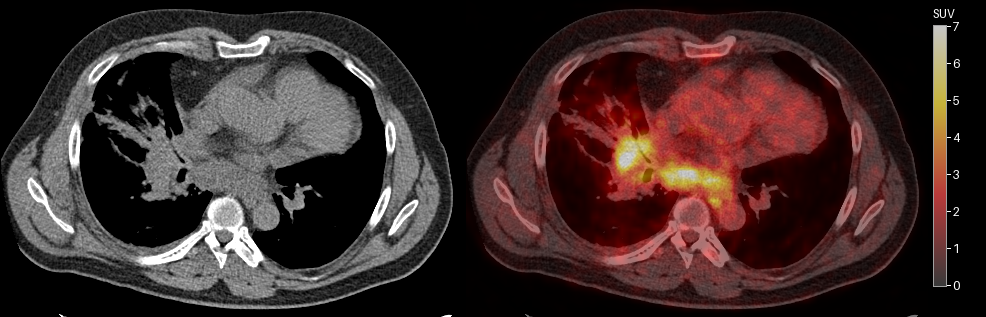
FDG PET/CT, transverse slice; left: CT; right: fused PET/CT.
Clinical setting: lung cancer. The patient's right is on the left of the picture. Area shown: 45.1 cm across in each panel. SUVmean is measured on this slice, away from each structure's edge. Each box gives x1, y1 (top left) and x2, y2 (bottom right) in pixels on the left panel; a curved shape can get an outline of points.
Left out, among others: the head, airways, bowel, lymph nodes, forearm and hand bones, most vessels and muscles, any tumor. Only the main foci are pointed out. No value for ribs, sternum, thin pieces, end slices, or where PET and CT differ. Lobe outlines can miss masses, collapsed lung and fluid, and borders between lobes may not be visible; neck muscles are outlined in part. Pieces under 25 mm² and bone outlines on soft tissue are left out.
Chest.
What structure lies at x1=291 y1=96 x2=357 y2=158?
Heart muscle, mean SUV 1.8.
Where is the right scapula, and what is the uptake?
Outline 29,179 41,188 52,213 72,231 58,224 46,207 32,196 27,185; mean SUV 1.3.
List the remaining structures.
Right ventricle: x1=241 y1=65 x2=339 y2=119; mean SUV 1.7
Right atrium: x1=206 y1=79 x2=234 y2=110; mean SUV 1.9
Left paraspinal muscles: x1=226 y1=256 x2=268 y2=289; mean SUV 1.0
Middle lobe of the right lung: outline 154,53 179,54 168,63 164,76 179,122 173,121 175,115 169,109 159,105 148,83 147,91 132,87 133,94 122,85 119,90 131,99 122,102 129,113 122,115 113,109 112,104 117,99 110,95 99,107 103,112 97,111 93,117 96,126 102,127 107,134 84,139 84,120 94,112 94,93 101,77 121,63 and x1=111 y1=135 x2=135 y2=144; mean SUV 0.8
Vertebrae (parts of two levels): x1=215 y1=197 x2=225 y2=203 and x1=209 y1=202 x2=220 y2=218 and outline 235,227 237,227 237,238 253,254 257,262 256,266 246,263 237,252 236,247 226,247 235,235 229,228 and x1=206 y1=233 x2=217 y2=247 and x1=211 y1=247 x2=225 y2=266
Left atrium: x1=214 y1=147 x2=265 y2=187
Left ribs: x1=348 y1=63 x2=374 y2=87 and x1=386 y1=122 x2=394 y2=153 and outline 386,188 390,188 387,204 384,212 371,229 369,222 372,213 and x1=241 y1=228 x2=263 y2=261
Aorta: x1=221 y1=91 x2=268 y2=136 and x1=252 y1=202 x2=279 y2=230; mean SUV 2.0
Lower lobe of the right lung: x1=80 y1=136 x2=211 y2=244 and x1=119 y1=144 x2=143 y2=160; mean SUV 0.7
Right ribs: x1=87 y1=57 x2=116 y2=83 and x1=69 y1=124 x2=79 y2=167 and outline 204,222 207,225 206,234 179,258 160,263 141,260 174,249 197,233
Right paraspinal muscles: x1=172 y1=251 x2=216 y2=280; mean SUV 0.8
Lower lobe of the left lung: x1=254 y1=170 x2=382 y2=267 and x1=278 y1=179 x2=293 y2=189; mean SUV 0.5
Sternum: x1=218 y1=40 x2=262 y2=57
Left scapula: x1=390 y1=200 x2=417 y2=233
Upper lobe of the left lung: outline 312,53 333,57 370,90 384,131 382,170 348,170 294,184 275,175 280,168 304,160 344,154 360,139 363,120 357,97 312,66 309,61; mean SUV 0.5
Increased uptake in the chest, right of the midline covers x1=149 y1=133 x2=264 y2=206 (peak above the display maximum of SUV 7).